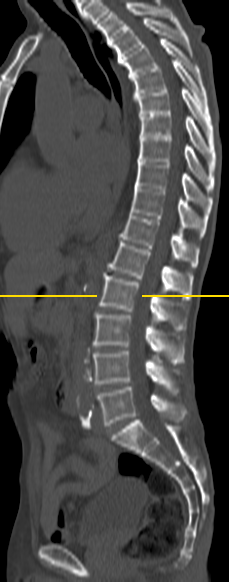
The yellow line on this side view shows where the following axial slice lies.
Level: L2.
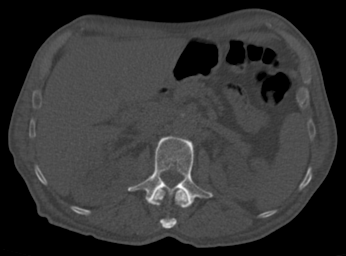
CT, axial slice, bone window.
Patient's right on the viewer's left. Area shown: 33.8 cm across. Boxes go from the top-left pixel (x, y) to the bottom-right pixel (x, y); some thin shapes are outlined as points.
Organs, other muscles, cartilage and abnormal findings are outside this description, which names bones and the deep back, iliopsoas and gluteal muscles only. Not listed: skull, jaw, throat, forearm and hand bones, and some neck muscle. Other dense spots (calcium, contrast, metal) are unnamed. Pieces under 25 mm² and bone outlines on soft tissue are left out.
The part of L1 is at (176, 190) to (186, 206) and (161, 218) to (175, 228) and (154, 189) to (163, 203). The L2 vertebra is at outline (165, 136) (176, 136) (192, 143) (194, 156) (190, 179) (211, 196) (196, 196) (188, 205) (182, 189) (176, 188) (170, 194) (166, 188) (159, 188) (152, 203) (146, 199) (145, 190) (128, 190) (154, 173) (156, 148). Left 9th rib: (298, 93) to (307, 106). Left 10th rib: (307, 118) to (315, 137). Left 11th rib at (299, 167) to (311, 188). Left 12th rib at (259, 210) to (277, 217). The right 9th rib is at (33, 90) to (41, 108). The right 10th rib is at (30, 118) to (35, 137). Right 11th rib: (34, 165) to (46, 183). Right 12th rib: (70, 206) to (89, 214). Left deep back muscles: (179, 199) to (243, 235). Right deep back muscles: (99, 196) to (160, 232). Left psoas at (198, 150) to (207, 181). The right psoas is at (136, 150) to (149, 175).